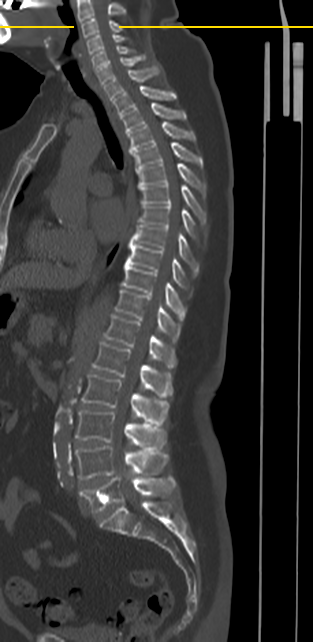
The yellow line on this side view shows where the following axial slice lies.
The slice is at C3.
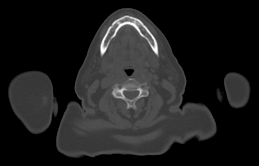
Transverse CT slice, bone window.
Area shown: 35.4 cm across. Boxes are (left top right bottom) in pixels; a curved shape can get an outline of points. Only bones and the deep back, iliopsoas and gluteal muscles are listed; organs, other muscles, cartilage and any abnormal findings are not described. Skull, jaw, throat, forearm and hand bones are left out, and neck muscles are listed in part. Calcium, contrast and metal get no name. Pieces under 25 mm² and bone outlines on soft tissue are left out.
On this slice:
- C3 vertebra: (113 79 148 108)